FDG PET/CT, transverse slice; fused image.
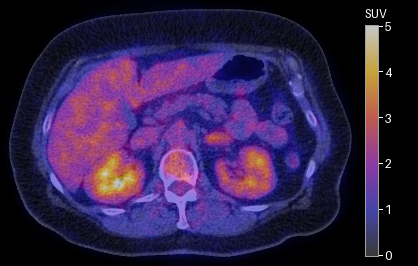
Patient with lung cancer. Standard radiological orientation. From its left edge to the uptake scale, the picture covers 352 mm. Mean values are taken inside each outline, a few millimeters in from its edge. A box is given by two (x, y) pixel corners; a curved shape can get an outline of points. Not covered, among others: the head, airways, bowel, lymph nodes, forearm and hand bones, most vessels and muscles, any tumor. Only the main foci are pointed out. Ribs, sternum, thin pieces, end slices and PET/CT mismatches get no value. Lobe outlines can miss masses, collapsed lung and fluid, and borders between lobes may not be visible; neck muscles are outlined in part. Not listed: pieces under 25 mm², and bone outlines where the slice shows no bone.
The slice passes through the abdomen.
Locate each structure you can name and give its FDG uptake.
| Structure | Location | Uptake |
|---|---|---|
| left adrenal gland | (204, 132)-(229, 145) | - |
| gallbladder | (118, 109)-(129, 122) | - |
| left kidney | (215, 146)-(277, 199) | SUVmean about 2.8 |
| right kidney | (84, 150)-(144, 203) | SUVmean about 3.4 |
| liver | outline (219, 52) (234, 54) (206, 79) (154, 99) (142, 100) (134, 108) (119, 109) (117, 119) (126, 127) (127, 134) (123, 145) (98, 157) (74, 191) (65, 188) (48, 159) (48, 137) (62, 101) (87, 70) (101, 61) (129, 58) (137, 66) (138, 84) (142, 72) (155, 64) | SUVmean about 2.2 |
| pancreas | (162, 94)-(226, 120) | SUVmean about 1.5 |
| stomach | (205, 54)-(268, 93) | SUVmean about 0.8 |
| aorta | (164, 123)-(191, 145) | SUVmean about 1.8 |
| inferior vena cava | (133, 127)-(158, 145) | SUVmean about 2.0 |
| portal and splenic vein | (156, 104)-(184, 117) and (198, 109)-(209, 120) | - |
| left deep back muscles | (188, 198)-(246, 233) | SUVmean about 1.2 |
| right deep back muscles | (108, 204)-(175, 234) | SUVmean about 1.0 |
| left psoas | (201, 175)-(207, 183) | - |
| vertebra | (159, 149)-(197, 185) and outline (167, 192) (171, 192) (176, 197) (183, 197) (187, 192) (194, 192) (195, 199) (187, 200) (184, 203) (184, 217) (187, 223) (184, 228) (178, 226) (178, 204) (168, 200) (165, 194) | SUVmean about 2.4 |
| right ribs | (44, 114)-(50, 131) and (50, 172)-(61, 191) and (102, 209)-(123, 214) | - |
| left ribs | (305, 110)-(315, 125) and (307, 160)-(314, 176) and (242, 204)-(268, 211) | - |
Increased uptake in or close to the right kidney lies at (100, 168)-(111, 181) and (100, 174)-(132, 191); highest among them: peak over SUV 5, where the scale ends.